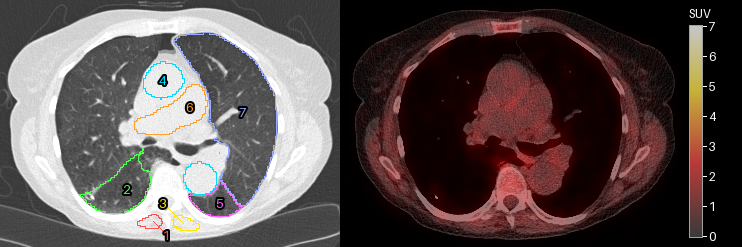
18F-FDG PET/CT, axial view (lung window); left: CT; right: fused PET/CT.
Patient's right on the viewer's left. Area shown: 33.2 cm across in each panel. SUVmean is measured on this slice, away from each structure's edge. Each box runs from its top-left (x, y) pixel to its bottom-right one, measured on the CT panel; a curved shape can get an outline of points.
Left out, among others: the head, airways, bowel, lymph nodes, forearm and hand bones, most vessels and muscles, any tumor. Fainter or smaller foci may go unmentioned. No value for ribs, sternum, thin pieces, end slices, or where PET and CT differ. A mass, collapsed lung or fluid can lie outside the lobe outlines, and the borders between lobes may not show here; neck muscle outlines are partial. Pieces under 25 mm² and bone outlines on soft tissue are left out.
Thoracic level.
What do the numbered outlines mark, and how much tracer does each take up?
1: right deep back muscles, SUVmean 1.2
2: right lower lobe, SUVmean 0.4
3: left deep back muscles, SUVmean 1.1
4: aorta, SUVmean 1.2
5: left lower lobe, SUVmean 0.5
6: pulmonary artery, SUVmean 1.2
7: left upper lobe, SUVmean 0.3
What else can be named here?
Right upper lobe: (56, 34) to (173, 193); SUVmean 0.3
Left scapula: (275, 146) to (305, 176)
Right scapula: (36, 156) to (55, 178)
Sternum: (148, 20) to (178, 32)
Vertebrae (parts of two levels): (151, 167) to (181, 210) and (139, 212) to (145, 219) and (162, 215) to (169, 225); SUVmean 1.9
Right ribs: (85, 34) to (109, 51) and (60, 63) to (73, 76) and (49, 97) to (56, 113) and (54, 137) to (59, 156) and outline (73, 191) (88, 206) (108, 215) (127, 214) (145, 199) (149, 191) (152, 200) (132, 219) (108, 220) (88, 213)
Left ribs: (225, 35) to (256, 59) and (268, 78) to (279, 94) and (277, 115) to (282, 133) and (267, 157) to (276, 180) and outline (185, 191) (190, 203) (205, 215) (225, 218) (241, 214) (230, 222) (217, 224) (203, 222) (194, 217) (183, 204) (181, 197)